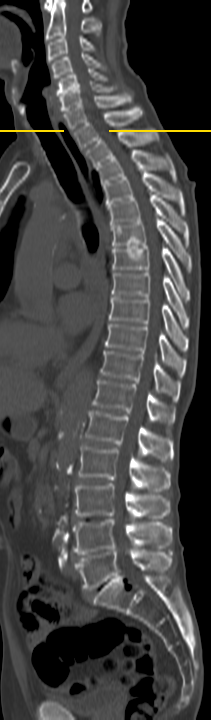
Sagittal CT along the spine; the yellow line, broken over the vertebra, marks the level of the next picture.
The line crosses the T1 vertebral body.
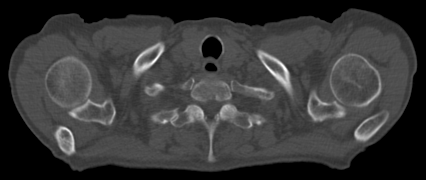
Transverse CT slice, bone window.
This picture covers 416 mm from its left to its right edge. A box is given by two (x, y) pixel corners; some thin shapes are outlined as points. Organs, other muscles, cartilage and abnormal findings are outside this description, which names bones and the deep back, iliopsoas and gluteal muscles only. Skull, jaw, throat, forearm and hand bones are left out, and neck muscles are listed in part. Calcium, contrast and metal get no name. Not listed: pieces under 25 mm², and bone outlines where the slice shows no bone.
On this slice:
- T1 vertebra: (190, 80)-(231, 101) and (216, 114)-(228, 119) and (196, 114)-(203, 121)
- Part of T2: (216, 103)-(251, 127) and (170, 105)-(203, 127) and (209, 127)-(214, 161)
- Left 1st rib: (232, 83)-(272, 99)
- Left 2nd rib: (250, 114)-(265, 124)
- Right 1st rib: (145, 83)-(164, 95) and (183, 81)-(193, 87)
- Right 2nd rib: (151, 108)-(179, 122)
- Left clavicle: outline (258, 49) (275, 56) (286, 68) (293, 88) (292, 97) (260, 60) (256, 53)
- Right clavicle: (132, 41)-(164, 79)
- Left humerus: (329, 53)-(381, 109)
- Right humerus: (45, 56)-(92, 109)
- Left scapula: (307, 91)-(350, 121) and (354, 112)-(387, 142)
- Right scapula: (66, 98)-(115, 124) and (53, 126)-(74, 155)
- Left deep back muscles: (216, 125)-(246, 152)
- Right deep back muscles: (173, 125)-(205, 150)